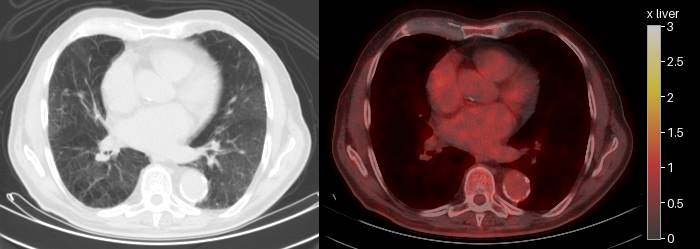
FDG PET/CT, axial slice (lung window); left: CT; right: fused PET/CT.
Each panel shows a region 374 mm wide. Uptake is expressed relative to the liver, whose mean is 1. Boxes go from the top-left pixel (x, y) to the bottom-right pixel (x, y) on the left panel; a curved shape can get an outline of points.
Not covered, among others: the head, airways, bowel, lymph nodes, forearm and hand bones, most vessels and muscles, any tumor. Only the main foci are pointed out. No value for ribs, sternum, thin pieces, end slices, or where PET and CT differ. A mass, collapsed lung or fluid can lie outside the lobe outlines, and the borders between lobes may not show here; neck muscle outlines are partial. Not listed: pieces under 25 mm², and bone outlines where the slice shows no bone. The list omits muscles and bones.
The slice passes through the chest.
The left lower lobe is at (187, 116) to (265, 209), mean uptake 0.3 times the liver's. Right lower lobe, (50, 132) to (149, 207), mean uptake 0.2 times the liver's. Right middle lobe, (47, 34) to (123, 141), mean uptake 0.2 times the liver's. Left upper lobe, (186, 29) to (265, 136), mean uptake 0.2 times the liver's. Myocardium at (180, 74) to (214, 105). Left atrium, (122, 105) to (188, 151), mean uptake 0.8 times the liver's. The right atrium is at (104, 57) to (135, 107), mean uptake 0.9 times the liver's. Right ventricle (153, 50) to (192, 80): mean uptake 0.7 times the liver's. The aorta is at (136, 70) to (166, 100) and (179, 170) to (207, 201), mean uptake 0.8 times the liver's.